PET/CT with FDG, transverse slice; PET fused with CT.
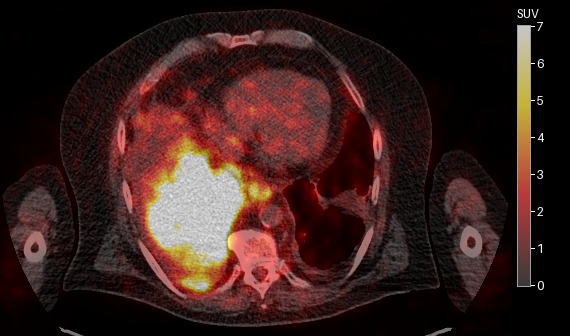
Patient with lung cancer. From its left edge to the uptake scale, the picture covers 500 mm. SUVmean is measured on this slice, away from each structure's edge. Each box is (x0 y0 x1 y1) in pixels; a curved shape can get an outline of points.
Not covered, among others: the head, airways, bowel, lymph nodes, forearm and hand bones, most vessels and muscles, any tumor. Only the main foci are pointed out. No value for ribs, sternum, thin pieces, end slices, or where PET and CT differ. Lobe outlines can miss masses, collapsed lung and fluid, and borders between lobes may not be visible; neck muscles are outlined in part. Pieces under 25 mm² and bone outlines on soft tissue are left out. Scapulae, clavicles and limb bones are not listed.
The slice passes through the chest.
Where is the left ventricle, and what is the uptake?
At (264 87 325 157); SUVmean about 1.4.
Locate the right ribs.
At (140 73 157 92) and (118 123 123 152) and (123 183 131 212) and outline 140,243 156,261 166,279 185,297 175,293 160,279 151,264 147,262 and (217 265 240 291).
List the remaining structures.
Left atrium: (257 141 288 168); SUVmean about 1.2
Vertebrae (parts of two levels): (232 231 278 280) and (245 280 272 297); SUVmean about 2.2
Right ventricle: (224 69 307 126); SUVmean about 1.5
Right deep back muscles: (211 287 256 308); SUVmean about 1.2
Left ribs: (341 76 364 109) and (374 130 380 159) and (372 177 377 205) and (346 229 371 277) and (279 261 309 286)
Inferior vena cava: (223 153 242 160)
Left deep back muscles: (268 286 314 306); SUVmean about 1.0
Left lower lobe: (283 173 371 268); SUVmean about 0.7
Right atrium: (201 106 254 159); SUVmean about 1.8
Myocardium: outline 304,80 325,84 333,109 327,137 319,152 305,162 292,163 289,158 305,149 317,134 326,105 323,92 314,86 295,92 268,127 263,139 258,124 278,93; SUVmean about 1.5
Left upper lobe: (326 113 373 176); SUVmean about 0.8
Sternum: (227 33 257 46)
Aorta: (258 204 282 226); SUVmean about 1.2
Increased uptake in the chest, right of the midline covers (145 136 270 292) (peak over SUV 7, where the scale ends).